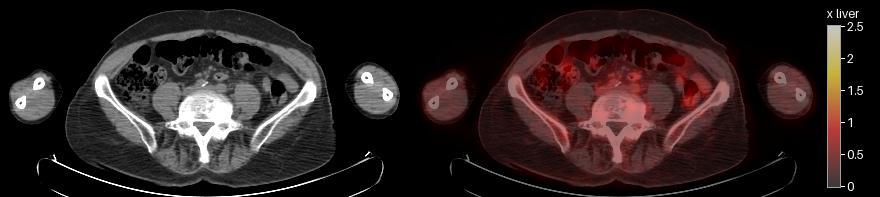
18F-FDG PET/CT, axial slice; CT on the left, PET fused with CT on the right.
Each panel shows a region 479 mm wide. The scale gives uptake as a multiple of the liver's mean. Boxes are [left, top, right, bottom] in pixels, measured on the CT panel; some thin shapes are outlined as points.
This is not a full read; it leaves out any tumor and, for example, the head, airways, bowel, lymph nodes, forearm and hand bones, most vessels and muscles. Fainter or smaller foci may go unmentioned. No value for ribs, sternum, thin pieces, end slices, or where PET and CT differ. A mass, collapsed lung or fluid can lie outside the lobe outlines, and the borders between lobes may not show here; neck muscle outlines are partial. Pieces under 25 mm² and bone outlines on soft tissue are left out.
Level of the iliac crests.
The left common iliac artery is at [217, 84, 226, 91]. Right common iliac artery: [196, 79, 207, 86]. The left common iliac vein is at [199, 85, 218, 90]. Right common iliac vein at [183, 85, 196, 95]. Left deep back muscles, [210, 142, 249, 171], mean uptake 0.3 times the liver's. The right deep back muscles are at [157, 139, 198, 172], mean uptake 0.3 times the liver's. Left gluteus medius at outline 301,108 305,110 305,114 300,122 281,137 269,140 283,120. Right gluteus medius, outline 101,100 112,106 135,128 141,140 140,145 125,136 105,115 100,107, mean uptake 0.3 times the liver's. Left psoas, [233, 84, 258, 116], mean uptake 0.2 times the liver's. The right psoas is at [153, 83, 179, 117], mean uptake 0.3 times the liver's. Left ilium, outline 308,81 312,81 315,86 313,100 282,118 257,150 254,149 252,140 258,128 288,106, mean uptake 0.4 times the liver's. Right ilium outline 101,75 106,77 116,100 152,129 156,144 153,151 148,150 135,126 108,100 98,95 95,82: mean uptake 0.5 times the liver's. Vertebrae (parts of two levels) outline 196,95 215,99 230,111 229,117 241,125 239,129 229,131 223,138 216,132 209,135 205,144 206,161 201,160 201,148 194,133 182,133 166,125 179,117 183,102 and [213, 133, 219, 138]: mean uptake 0.5 times the liver's.